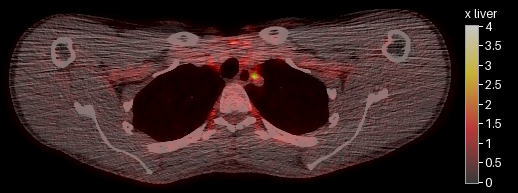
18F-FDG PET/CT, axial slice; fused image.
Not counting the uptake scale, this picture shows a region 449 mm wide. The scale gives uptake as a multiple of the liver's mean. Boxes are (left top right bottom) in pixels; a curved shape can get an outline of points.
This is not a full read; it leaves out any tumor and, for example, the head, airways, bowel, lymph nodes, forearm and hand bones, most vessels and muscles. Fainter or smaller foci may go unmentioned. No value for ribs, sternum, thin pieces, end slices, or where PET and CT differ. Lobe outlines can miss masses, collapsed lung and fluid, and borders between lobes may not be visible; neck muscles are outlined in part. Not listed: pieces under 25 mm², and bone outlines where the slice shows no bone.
Thoracic level.
Anatomy and uptake:
- Left upper lobe: (246 61 325 132); mean uptake 0.2 times the liver's
- Right upper lobe: (134 66 222 139); mean uptake 0.2 times the liver's
- Left deep back muscles: (239 131 269 158); mean uptake 0.3 times the liver's
- Right deep back muscles: (199 130 232 157); mean uptake 0.3 times the liver's
- Left clavicle: (259 27 289 44); mean uptake 0.4 times the liver's
- Right clavicle: (167 32 200 45); mean uptake 0.3 times the liver's
- Left humerus: (381 29 410 62); mean uptake 0.2 times the liver's
- Right humerus: (50 37 75 67); mean uptake 0.3 times the liver's
- Left scapula: outline 380,88 386,89 386,95 380,100 370,105 365,114 361,127 354,138 339,150 321,160 310,169 308,165 323,156 330,155 339,146 349,140 354,135 364,113 368,96
- Right scapula: outline 76,102 92,107 100,130 113,147 136,156 151,172 148,173 135,158 110,147 100,135 94,121 77,111
- Vertebrae (parts of two levels): (220 84 250 112) and (216 117 233 129) and (236 117 254 127) and (202 130 213 138) and (257 130 267 138); mean uptake 0.8 times the liver's
- Right ribs: (155 60 177 75) and (123 101 131 109) and (123 123 131 132) and outline 203,126 200,137 175,149 154,151 146,146 173,142
- Left ribs: (288 59 309 71) and (328 90 335 97) and (330 114 338 124) and outline 264,122 294,136 316,139 316,143 301,146 272,137
There is a focus of increased uptake in the chest, left of the midline, next to the left upper lobe (peak uptake 3.3 times the liver's mean), at (250 67 258 80).